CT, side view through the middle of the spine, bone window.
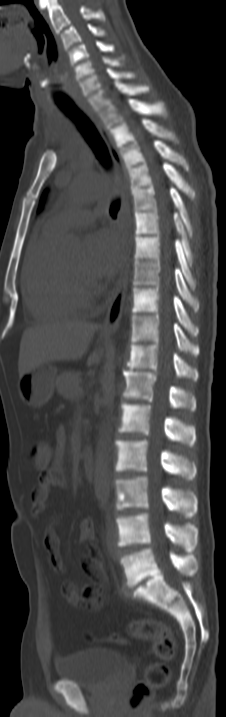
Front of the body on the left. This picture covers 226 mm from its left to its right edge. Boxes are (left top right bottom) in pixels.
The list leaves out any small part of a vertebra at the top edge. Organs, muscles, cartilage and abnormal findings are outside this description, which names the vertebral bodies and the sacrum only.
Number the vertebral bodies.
The C2 vertebra is at (47 0 69 32) (cut by the top edge). The C3 vertebra is at (62 29 79 44). The C4 vertebra is at (69 46 87 61). The C5 vertebra is at (76 63 92 76). C6: (81 78 99 92). C7 at (90 93 106 108). The T1 vertebra is at (101 108 119 124). The T2 vertebra is at (114 126 131 144). T3: (122 145 141 164). The T4 vertebra is at (130 166 150 188). T5 at (134 189 156 209). T6 at (135 213 158 233). T7: (137 237 158 257). T8: (134 264 159 284). T9 at (134 291 158 311). T10 at (132 318 158 341). The T11 vertebra is at (131 345 157 368). T12 at (126 372 155 398). L1: (122 405 150 431). The L2 vertebra is at (117 441 147 470). L3 at (117 477 148 506). The L4 vertebra is at (117 513 150 545). L5: (122 549 157 584). The sacrum and coccyx are at (134 573 208 707).